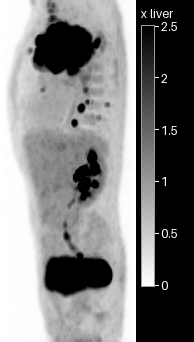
FDG PET of the trunk, maximum intensity projection, seen from the left side, shoulders to thighs, in inverted gray scale.
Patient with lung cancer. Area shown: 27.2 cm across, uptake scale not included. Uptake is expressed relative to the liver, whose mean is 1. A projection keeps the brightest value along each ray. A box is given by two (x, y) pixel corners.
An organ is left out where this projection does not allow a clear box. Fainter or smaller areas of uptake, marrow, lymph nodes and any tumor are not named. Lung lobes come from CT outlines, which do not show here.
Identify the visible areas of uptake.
Organs that stand out:
- Heart: (23, 81)-(74, 137); peak uptake 1.0 times the liver's mean
- Liver: (22, 129)-(108, 232); projected value about 1.1 x the liver's mean
- Urinary bladder: (42, 254)-(113, 297); peak above 2.5 times the liver's mean, the top of the scale
- Kidney region: (67, 141)-(105, 210); peak above 2.5 times the liver's mean, the top of the scale
An area of increased uptake lies at the level of the chest, covering (32, 14)-(101, 84); peak above 2.5 times the liver's mean, the top of the scale. There is a focus of increased uptake at the level of the chest (peak above 2.5 times the liver's mean, the top of the scale), at (76, 102)-(85, 114). Focal uptake at the level of the chest, at (70, 119)-(78, 127): peak above 2.5 times the liver's mean, the top of the scale. A focus of increased uptake lies at the level of the chest, at (84, 99)-(90, 104); peak uptake 2.3 times the liver's mean. Focal uptake at the level of the chest, at (82, 87)-(89, 94): peak uptake 2.1 times the liver's mean. Focal uptake at the level of the lower neck or upper chest, at (47, 1)-(56, 14): peak uptake 1.9 times the liver's mean.
Further areas of uptake project over the abdomen or pelvis at (63, 231)-(70, 240) and (76, 251)-(84, 259); brightest of these: peak above 2.5 times the liver's mean, the top of the scale.